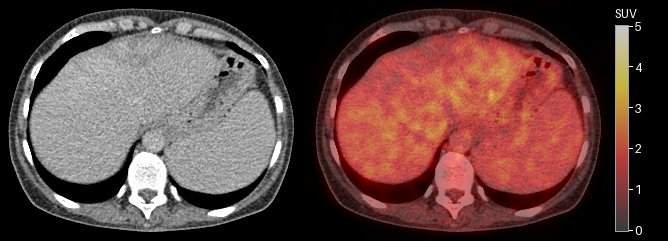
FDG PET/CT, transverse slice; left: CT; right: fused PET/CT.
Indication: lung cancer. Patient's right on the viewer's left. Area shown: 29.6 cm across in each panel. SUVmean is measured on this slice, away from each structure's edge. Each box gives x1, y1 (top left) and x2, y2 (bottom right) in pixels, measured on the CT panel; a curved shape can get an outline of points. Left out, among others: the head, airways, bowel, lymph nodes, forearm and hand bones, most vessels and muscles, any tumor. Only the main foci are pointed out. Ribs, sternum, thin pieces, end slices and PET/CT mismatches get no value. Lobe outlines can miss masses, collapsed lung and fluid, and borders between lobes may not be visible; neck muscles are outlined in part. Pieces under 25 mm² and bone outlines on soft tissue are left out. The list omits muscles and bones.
Lower chest and upper abdomen.
Structures:
- Liver: x1=31 y1=37 x2=218 y2=181; mean SUV 2.0
- Lower lobe of the left lung: outline 264,173 243,198 213,209 190,203 171,181 199,193 226,194 246,188 and x1=230 y1=44 x2=256 y2=61
- Lower lobe of the right lung: outline 131,148 126,178 119,189 106,200 93,203 71,200 56,192 43,180 31,153 46,171 62,181 95,184 106,181 121,170 and outline 56,62 64,64 36,93 30,106 40,68; mean SUV 0.7, well below the liver
- Middle lobe of the right lung: outline 93,31 109,36 104,43 79,50 64,63 56,61 42,66 68,40
- Spleen: x1=168 y1=91 x2=273 y2=192; mean SUV 1.8, similar to the liver
- Stomach with its contents: x1=162 y1=59 x2=252 y2=143; mean SUV 1.8, similar to the liver
- Aorta: x1=142 y1=131 x2=164 y2=152; mean SUV 1.6, below the liver